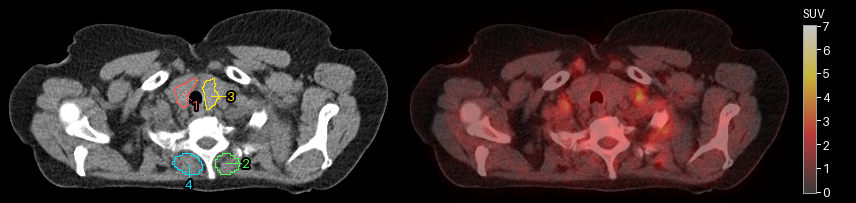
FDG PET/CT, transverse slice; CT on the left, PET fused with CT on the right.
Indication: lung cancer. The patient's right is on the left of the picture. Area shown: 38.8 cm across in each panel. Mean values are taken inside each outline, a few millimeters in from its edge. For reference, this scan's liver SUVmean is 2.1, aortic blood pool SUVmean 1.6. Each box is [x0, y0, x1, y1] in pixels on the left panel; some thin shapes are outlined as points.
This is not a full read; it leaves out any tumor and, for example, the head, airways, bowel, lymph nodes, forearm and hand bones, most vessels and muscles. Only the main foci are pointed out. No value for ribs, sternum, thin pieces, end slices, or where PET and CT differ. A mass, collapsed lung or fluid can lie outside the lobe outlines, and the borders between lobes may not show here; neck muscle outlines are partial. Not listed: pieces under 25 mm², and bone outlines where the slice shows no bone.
Level of the thoracic inlet.
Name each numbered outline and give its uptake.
1: right thyroid lobe, SUVmean 1.3, below the liver
2: left deep back muscles, SUVmean 1.1
3: left thyroid lobe, SUVmean 1.4, below the liver
4: right deep back muscles, SUVmean 1.2
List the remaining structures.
Left clavicle: [226, 67, 250, 83]
Right clavicle: [141, 71, 168, 90]; SUVmean 1.0
Right humerus: [58, 101, 83, 125]; SUVmean 1.2
Left scapula: outline 329,103 338,107 326,126 326,152 330,163 322,166 324,155 316,148 293,157 314,132 321,108; SUVmean 1.3
Right scapula: outline 83,116 93,129 105,133 108,140 88,147 81,175 74,158 74,151 81,141 68,133 64,126; SUVmean 1.4
Vertebrae (parts of three levels): [189, 118, 214, 129] and outline 208,124 214,124 228,141 227,146 211,158 213,177 209,177 206,162 194,150 187,147 172,150 175,142 188,140 192,128 and [234, 148, 241, 155]
Right rib: [151, 132, 184, 147]
Left ribs: [249, 111, 265, 127] and [243, 145, 253, 152]
Focal uptake in the lower neck, left of the midline, at [234, 89, 242, 101]: peak SUV 3.8 in this picture.